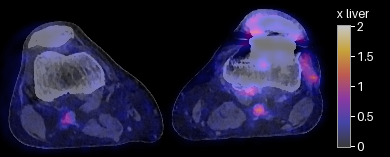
PET/CT with FDG, transverse slice; fused image.
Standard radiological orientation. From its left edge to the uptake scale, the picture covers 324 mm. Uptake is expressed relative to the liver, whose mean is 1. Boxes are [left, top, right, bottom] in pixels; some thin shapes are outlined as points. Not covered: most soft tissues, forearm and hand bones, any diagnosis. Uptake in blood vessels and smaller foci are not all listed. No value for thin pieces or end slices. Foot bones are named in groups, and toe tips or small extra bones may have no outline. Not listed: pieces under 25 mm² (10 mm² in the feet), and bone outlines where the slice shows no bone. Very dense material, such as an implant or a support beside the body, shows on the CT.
At or near the knees.
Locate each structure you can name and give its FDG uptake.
Left femur, [224, 30, 301, 92], mean uptake 0.2 times the liver's. Right femur [34, 50, 105, 101]: mean uptake 0.1 times the liver's. The left patella is at [249, 13, 298, 35], mean uptake 0.4 times the liver's. The right patella is at [29, 24, 73, 46], mean uptake 0.1 times the liver's.